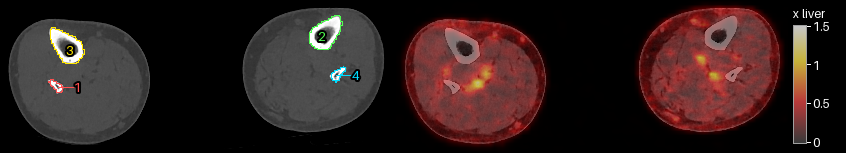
[18F]FDG PET/CT, transverse slice (bone window); CT on the left, PET fused with CT on the right.
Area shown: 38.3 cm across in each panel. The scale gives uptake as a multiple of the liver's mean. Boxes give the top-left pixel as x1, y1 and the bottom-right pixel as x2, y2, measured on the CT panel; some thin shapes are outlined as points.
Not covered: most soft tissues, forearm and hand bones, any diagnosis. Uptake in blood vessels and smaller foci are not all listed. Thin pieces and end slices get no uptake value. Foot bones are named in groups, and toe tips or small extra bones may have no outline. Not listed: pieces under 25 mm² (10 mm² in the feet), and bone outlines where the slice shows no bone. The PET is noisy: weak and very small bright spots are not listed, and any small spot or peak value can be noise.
The slice passes through the lower legs.
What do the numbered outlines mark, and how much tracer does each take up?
1: right fibula
2: left tibia, mean uptake 0.1 times the liver's
3: right tibia, mean uptake 0.1 times the liver's
4: left fibula